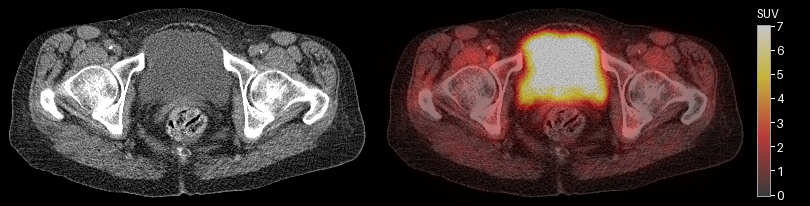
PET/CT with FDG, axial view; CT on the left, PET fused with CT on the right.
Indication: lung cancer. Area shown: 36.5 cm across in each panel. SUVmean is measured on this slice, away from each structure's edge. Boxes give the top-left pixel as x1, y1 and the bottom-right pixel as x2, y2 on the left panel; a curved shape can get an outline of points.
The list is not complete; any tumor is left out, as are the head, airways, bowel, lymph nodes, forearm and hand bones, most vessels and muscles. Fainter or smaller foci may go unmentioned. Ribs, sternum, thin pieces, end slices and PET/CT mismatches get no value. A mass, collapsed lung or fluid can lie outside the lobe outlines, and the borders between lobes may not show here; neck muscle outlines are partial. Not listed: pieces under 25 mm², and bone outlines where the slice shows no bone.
Pelvic level.
The urinary bladder is at x1=142 y1=30 x2=229 y2=104, peak above SUV 7, the top of the scale. Left femoral artery at x1=257 y1=43 x2=267 y2=52. The right femoral artery is at x1=105 y1=40 x2=113 y2=49. Left femoral vein: x1=248 y1=44 x2=258 y2=55. Right femoral vein: x1=113 y1=44 x2=122 y2=54. Left gluteus maximus outline 297,126 316,126 321,131 312,145 261,168 209,179 200,174 199,164 203,160 235,157: SUVmean 0.8. Right gluteus maximus, outline 40,118 84,130 126,155 150,161 158,167 158,176 153,179 119,176 66,156 40,131 37,125, SUVmean 0.8. Left iliopsoas x1=263 y1=47 x2=295 y2=71: SUVmean 1.8. Right iliopsoas, x1=85 y1=43 x2=107 y2=60, SUVmean 1.9. The left acetabulum, superior pubic ramus and ischium are at outline 222,49 256,69 245,92 257,106 273,113 273,119 259,136 245,136 239,78 223,66, SUVmean 1.3. Right acetabulum, superior pubic ramus and ischium outline 142,52 144,68 130,76 122,104 121,132 113,134 94,119 93,110 107,106 120,89 117,76 110,72 111,67: SUVmean 1.4. Left femur, x1=251 y1=69 x2=328 y2=123, SUVmean 0.8. The right femur is at x1=40 y1=65 x2=117 y2=118, SUVmean 0.9.